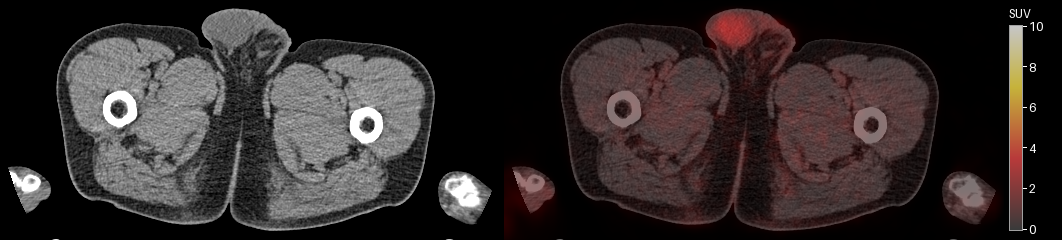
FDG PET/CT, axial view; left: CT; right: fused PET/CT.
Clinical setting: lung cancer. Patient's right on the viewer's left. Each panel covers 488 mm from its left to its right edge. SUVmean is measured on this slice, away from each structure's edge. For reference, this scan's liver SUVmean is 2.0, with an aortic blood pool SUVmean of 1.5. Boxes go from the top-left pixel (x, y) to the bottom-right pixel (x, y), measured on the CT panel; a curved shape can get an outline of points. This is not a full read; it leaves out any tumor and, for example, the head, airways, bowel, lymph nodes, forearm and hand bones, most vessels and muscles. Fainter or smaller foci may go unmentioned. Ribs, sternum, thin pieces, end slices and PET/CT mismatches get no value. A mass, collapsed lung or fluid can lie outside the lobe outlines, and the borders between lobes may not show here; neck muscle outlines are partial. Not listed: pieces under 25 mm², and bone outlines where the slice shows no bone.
Level of the upper thighs, below the pelvic bones.
Structures:
- Left gluteus maximus: (279, 156) to (382, 213); SUVmean about 0.5
- Right gluteus maximus: (98, 145) to (178, 201); SUVmean about 0.5
- Left femur: (350, 107) to (382, 142); SUVmean about 0.6
- Right femur: (103, 90) to (136, 126); SUVmean about 0.6